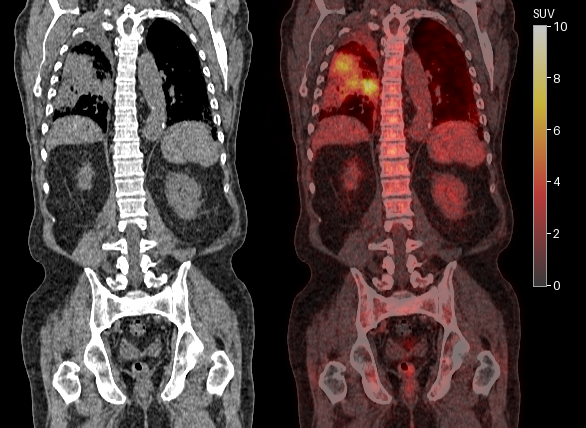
18F-FDG PET/CT, coronal view; left: CT; right: fused PET/CT.
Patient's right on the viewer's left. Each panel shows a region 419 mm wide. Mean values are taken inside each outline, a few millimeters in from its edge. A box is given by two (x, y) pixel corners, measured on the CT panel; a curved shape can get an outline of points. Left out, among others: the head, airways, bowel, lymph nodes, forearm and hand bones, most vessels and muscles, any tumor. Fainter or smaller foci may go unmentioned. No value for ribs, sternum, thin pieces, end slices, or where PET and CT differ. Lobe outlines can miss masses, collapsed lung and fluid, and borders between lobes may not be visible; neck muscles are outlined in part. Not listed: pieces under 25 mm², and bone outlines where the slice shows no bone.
The plane lies in the back part of the trunk.
Structures:
Left kidney: (165, 173)-(199, 219); SUVmean 2.3, similar to the liver
Right kidney: (76, 163)-(93, 189)
Liver: (46, 116)-(101, 149); SUVmean 2.4
Left lower lobe: (147, 39)-(149, 44)
Left upper lobe: outline (157, 19) (163, 19) (174, 24) (187, 36) (196, 53) (199, 68) (203, 73) (208, 102) (189, 82) (186, 74) (188, 69) (185, 64) (176, 61) (167, 53) (161, 52) (148, 40) (148, 30); SUVmean 1.4, below the liver
Right upper lobe: (76, 36)-(107, 61)
Spleen: (160, 122)-(217, 166); SUVmean 2.7, similar to the liver
Aorta: (138, 51)-(165, 140); SUVmean 2.1, similar to the liver
Left deep back muscles: (133, 0)-(150, 10); SUVmean 1.3
Right deep back muscles: (105, 0)-(123, 14); SUVmean 1.1
Right gluteus maximus: (42, 313)-(55, 352); SUVmean 0.7
Left gluteus medius: (188, 268)-(235, 350); SUVmean 0.8
Right gluteus medius: (51, 274)-(89, 365); SUVmean 0.8
Left gluteus minimus: outline (195, 321) (207, 334) (211, 336) (213, 340) (213, 348) (210, 348) (200, 337) (195, 328); SUVmean 1.1
Right gluteus minimus: (73, 347)-(81, 358)
Left psoas: (147, 193)-(167, 241); SUVmean 0.9
Right psoas: (102, 190)-(114, 234); SUVmean 0.9
Left ilium, acetabulum and ischium: outline (183, 261) (189, 261) (187, 275) (185, 276) (189, 324) (203, 346) (197, 353) (191, 369) (184, 375) (180, 391) (175, 397) (164, 401) (161, 397) (161, 392) (171, 378) (178, 335) (178, 327) (171, 320) (171, 285) (175, 281); SUVmean 1.2
Right ilium, acetabulum and ischium: outline (87, 267) (92, 270) (97, 281) (104, 287) (102, 299) (107, 326) (99, 332) (99, 337) (106, 353) (111, 378) (116, 388) (125, 396) (123, 403) (110, 403) (102, 397) (97, 388) (96, 375) (84, 363) (85, 347) (92, 337) (90, 319) (93, 297) (91, 283) (84, 271) (84, 268); SUVmean 1.4
Sacrum: (103, 287)-(170, 326); SUVmean 1.8
Left femur: (207, 351)-(232, 395); SUVmean 0.5
Right femur: (52, 362)-(79, 403); SUVmean 0.5
Left scapula: outline (186, 0) (212, 0) (209, 4) (210, 20) (214, 29) (220, 32) (225, 51) (225, 87) (210, 26) (203, 13) (191, 7) (186, 3); SUVmean 0.9
Right scapula: outline (49, 0) (56, 0) (58, 7) (62, 9) (65, 9) (66, 11) (74, 11) (75, 9) (79, 9) (79, 10) (78, 12) (62, 12) (57, 17) (53, 25) (51, 26) (45, 38) (43, 45) (44, 55) (43, 56) (43, 61) (41, 64) (42, 67) (40, 69) (39, 73) (40, 93) (39, 95) (35, 95) (34, 93) (35, 81) (38, 74) (38, 68) (40, 67) (41, 60) (43, 59) (43, 41) (44, 40) (44, 36) (54, 16) (54, 13) (49, 3); SUVmean 1.0
Vertebrae (parts of 18 levels): (124, 4)-(134, 12) and (104, 9)-(109, 16) and (129, 9)-(151, 22) and (117, 15)-(126, 22) and (117, 21)-(139, 38) and (118, 39)-(137, 53) and (118, 54)-(135, 67) and (116, 68)-(134, 82) and (115, 83)-(135, 95) and (115, 96)-(135, 110) and (115, 111)-(137, 125) and (113, 126)-(138, 140) and (113, 143)-(142, 157) and (113, 160)-(143, 175) and (115, 178)-(144, 196) and (117, 197)-(147, 217) and (129, 218)-(145, 228) and (118, 222)-(126, 230) and (102, 238)-(126, 252) and (140, 238)-(154, 251) and (116, 255)-(128, 273) and (141, 255)-(156, 271) and (144, 270)-(166, 286) and (106, 274)-(126, 290) and (129, 291)-(140, 294); SUVmean 2.9 away from the foci
Right ribs: (103, 23)-(112, 29) and (73, 28)-(81, 35) and (115, 38)-(118, 46) and (60, 45)-(67, 53) and (54, 62)-(60, 70) and (51, 77)-(56, 83) and (48, 88)-(54, 98) and (46, 105)-(51, 115) and (42, 124)-(47, 134) and (41, 148)-(46, 160) and (43, 182)-(48, 192)
Left ribs: (150, 9)-(179, 22) and (139, 24)-(142, 33) and (190, 34)-(195, 42) and (200, 51)-(203, 59) and (204, 68)-(209, 76) and (208, 84)-(213, 93) and (211, 99)-(217, 108) and (214, 115)-(219, 125) and (218, 133)-(222, 142) and (221, 154)-(225, 162) and (224, 184)-(227, 190)
Increased uptake in the chest, right of the midline, next to the right upper lobe covers (65, 51)-(114, 98) (peak SUV 8.6 in this picture). Focal uptake in the spine, at (122, 116)-(131, 123): peak SUV 5.1 in this picture. There is a focus of increased uptake in the spine (peak SUV 5.0 in this picture), at (120, 146)-(131, 155). A focus of increased uptake lies in the spine, at (132, 163)-(140, 172); peak SUV 4.7 in this picture. Focal uptake in the spine, at (119, 163)-(126, 170): peak SUV 4.6 in this picture. Focal uptake in the spine, at (135, 203)-(137, 207): peak SUV 4.6 in this picture.